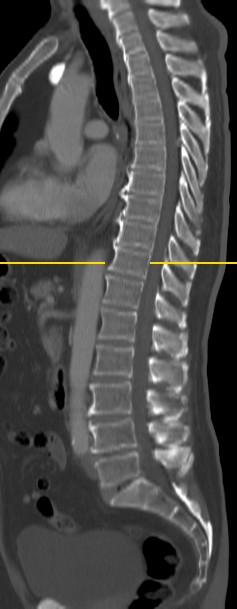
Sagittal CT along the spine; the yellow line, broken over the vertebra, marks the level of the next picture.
The line runs through the body of T11.
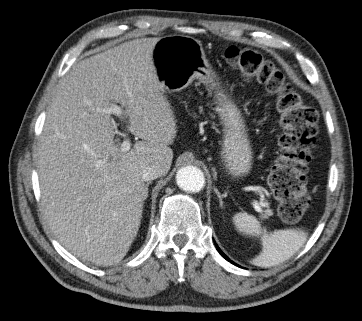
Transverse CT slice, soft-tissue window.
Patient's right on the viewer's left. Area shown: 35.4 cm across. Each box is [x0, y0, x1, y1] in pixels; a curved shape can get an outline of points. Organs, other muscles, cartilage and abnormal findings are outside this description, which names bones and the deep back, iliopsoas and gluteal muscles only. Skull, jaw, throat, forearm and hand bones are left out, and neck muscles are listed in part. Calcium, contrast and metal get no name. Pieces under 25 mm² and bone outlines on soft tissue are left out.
Anatomy:
- Part of T10: [174, 254, 185, 274]
- T11 vertebra: [155, 195, 205, 256]
- Left 8th rib: [326, 112, 333, 133]
- Left 9th rib: [329, 166, 336, 190]
- Left 10th rib: [297, 225, 322, 257]
- Left 11th rib: outline 209,229 212,248 228,263 247,271 247,274 226,270 215,261 204,245 204,237
- Right 7th rib: [58, 61, 71, 74]
- Right 8th rib: [35, 114, 43, 134]
- Right 9th rib: [32, 172, 39, 201]
- Right 10th rib: [54, 242, 103, 274]
- Right 11th rib: outline 153,227 158,235 156,245 141,262 133,265 128,264 148,244
- Left deep back muscles: [186, 257, 244, 294]
- Right deep back muscles: [118, 257, 174, 291]